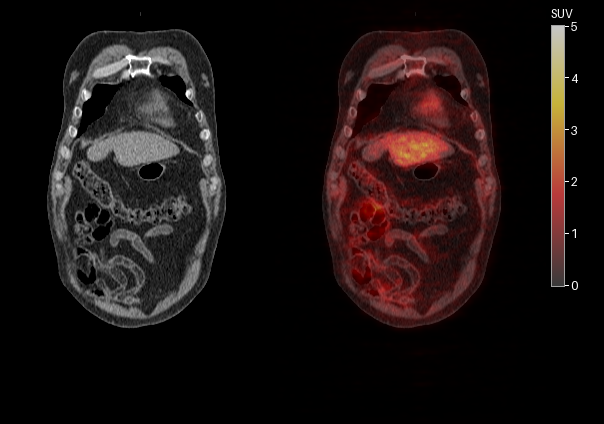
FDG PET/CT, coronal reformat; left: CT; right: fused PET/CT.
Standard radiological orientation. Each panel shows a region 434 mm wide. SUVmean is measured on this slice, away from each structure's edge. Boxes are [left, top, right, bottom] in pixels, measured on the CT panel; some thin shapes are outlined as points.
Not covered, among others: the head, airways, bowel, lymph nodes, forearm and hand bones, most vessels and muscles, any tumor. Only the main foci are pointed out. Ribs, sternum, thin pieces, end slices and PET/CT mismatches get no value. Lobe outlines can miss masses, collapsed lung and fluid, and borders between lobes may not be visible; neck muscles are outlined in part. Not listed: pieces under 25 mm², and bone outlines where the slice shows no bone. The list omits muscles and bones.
The plane lies in the front part of the trunk.
[{"structure": "liver", "location": "[87, 131, 178, 166]", "uptake": "SUVmean 1.9"}, {"structure": "right middle lobe", "location": "[78, 86, 116, 134]", "uptake": "SUVmean 0.3"}, {"structure": "left upper lobe", "location": "[161, 77, 191, 104]"}, {"structure": "stomach", "location": "[136, 161, 165, 181]", "uptake": "SUVmean 0.3"}, {"structure": "right ventricle", "location": "[143, 94, 175, 128]"}]